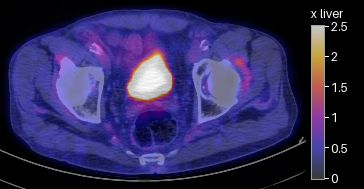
FDG PET/CT, axial slice; fused image.
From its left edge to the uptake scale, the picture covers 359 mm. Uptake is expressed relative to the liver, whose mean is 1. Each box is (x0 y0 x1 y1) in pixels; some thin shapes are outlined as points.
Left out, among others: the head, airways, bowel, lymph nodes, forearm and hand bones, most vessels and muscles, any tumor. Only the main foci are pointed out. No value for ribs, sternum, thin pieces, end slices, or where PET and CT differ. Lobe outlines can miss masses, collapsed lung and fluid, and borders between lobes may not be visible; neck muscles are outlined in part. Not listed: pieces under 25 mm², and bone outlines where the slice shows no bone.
Pelvis.
Bladder, (132 58 161 92), peak above the display maximum of 2.5 x liver. Left external iliac or femoral artery at (200 40 209 50). Right external iliac or femoral artery at (88 43 102 54). Left external iliac or femoral vein: (188 45 201 62). Right external iliac or femoral vein at (98 53 109 68). Left gluteus maximus outline 277,107 281,107 285,114 285,122 277,131 196,159 183,160 179,157 188,146 226,127 258,119: about 0.4 x liver. Right gluteus maximus outline 26,115 37,117 78,138 115,149 123,153 128,161 121,163 100,155 46,146 33,139 24,129: about 0.4 x liver. The left gluteus medius is at (260 56 278 110). Right gluteus medius (13 57 39 113): about 0.4 x liver. Left gluteus minimus, (245 52 262 101), about 0.4 x liver. Right gluteus minimus, outline 41,59 46,63 49,82 68,114 55,110 37,87 36,75, about 0.5 x liver. Left iliopsoas muscle (207 32 245 59): about 0.4 x liver. Right iliopsoas muscle (50 39 94 65): about 0.5 x liver. Left pelvic bone around the acetabulum, (193 59 236 123), about 0.3 x liver. Right iliac bone and acetabulum (57 58 103 123): about 0.3 x liver. Coccyx or lowest sacrum: (138 153 165 164) and (167 151 176 155). Left femur (208 67 240 99): about 0.1 x liver.